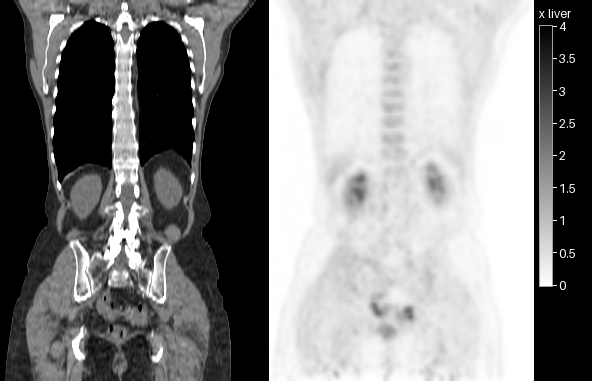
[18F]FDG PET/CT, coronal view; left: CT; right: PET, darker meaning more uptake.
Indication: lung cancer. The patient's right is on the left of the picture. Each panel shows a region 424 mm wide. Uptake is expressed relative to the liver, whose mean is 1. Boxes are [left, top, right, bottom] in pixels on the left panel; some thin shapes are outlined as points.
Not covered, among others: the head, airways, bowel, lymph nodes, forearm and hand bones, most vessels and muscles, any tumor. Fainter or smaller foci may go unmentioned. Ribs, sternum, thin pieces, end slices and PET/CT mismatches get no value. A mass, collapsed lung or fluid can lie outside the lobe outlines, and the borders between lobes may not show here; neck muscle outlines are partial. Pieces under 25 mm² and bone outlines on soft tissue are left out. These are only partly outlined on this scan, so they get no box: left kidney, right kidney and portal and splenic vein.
The plane lies in the back part of the trunk.
On this slice:
Left lower lobe: [136, 37, 194, 165]; mean uptake 0.2 times the liver's
Right lower lobe: [53, 69, 114, 180]; mean uptake 0.2 times the liver's
Left upper lobe: [141, 22, 181, 40]
Right upper lobe: [59, 22, 114, 77]; mean uptake 0.2 times the liver's
Aorta: [134, 66, 138, 80]
Left deep back muscles: [129, 0, 143, 18]; mean uptake 0.7 times the liver's
Right deep back muscles: [103, 0, 119, 18]; mean uptake 0.6 times the liver's
Left gluteus maximus: [170, 281, 207, 380]; mean uptake 0.4 times the liver's
Right gluteus maximus: [28, 281, 60, 380]; mean uptake 0.5 times the liver's
Left gluteus medius: [167, 253, 183, 308]; mean uptake 0.5 times the liver's
Right gluteus medius: [48, 247, 74, 308]; mean uptake 0.6 times the liver's
Left psoas: [143, 181, 147, 202]
Right psoas: [104, 178, 112, 205]
Left ilium: [149, 244, 170, 302]; mean uptake 0.7 times the liver's
Left ischium: [152, 344, 162, 361]
Right ilium: [70, 240, 90, 302]; mean uptake 0.8 times the liver's
Right ischium: [72, 328, 84, 361]
Sacrum: [86, 253, 112, 293] and [129, 256, 151, 296] and [108, 269, 131, 286]; mean uptake 0.7 times the liver's
Left scapula: outline 186,19 203,19 203,30 202,31 202,36 203,37 203,43 204,44 204,49 205,50 205,61 204,62 204,77 203,78 203,90 202,91 202,93 200,93 200,91 199,90 199,87 200,86 200,84 202,83 202,81 203,80 203,75 204,74 204,72 203,71 203,69 204,68 204,47 203,46 202,41 201,40 201,37 200,36 199,31 197,30 197,28 196,27 192,27 192,25 191,24 189,24 189,22 188,21 186,21; mean uptake 0.4 times the liver's
Right scapula: outline 51,9 55,9 56,12 62,12 64,18 52,28 49,37 46,65 43,69 44,80 47,84 47,93 44,93 42,69 45,65 45,50 48,43; mean uptake 0.6 times the liver's
Vertebrae (parts of 17 levels): [122, 3, 126, 11] and [117, 12, 131, 21] and [109, 19, 121, 30] and [129, 19, 142, 27] and [116, 34, 134, 49] and [116, 50, 131, 61] and [115, 62, 130, 74] and [115, 75, 130, 86] and [113, 87, 131, 99] and [113, 100, 132, 115] and [113, 116, 134, 130] and [112, 131, 137, 146] and [113, 147, 138, 161] and [112, 162, 137, 183] and [116, 184, 120, 196] and [134, 184, 139, 196] and [105, 203, 123, 227] and outline 134,203 136,203 137,206 142,206 142,208 146,209 146,211 144,214 137,214 136,218 132,219 132,227 130,230 129,215 and [109, 219, 140, 246] and [107, 237, 120, 255] and [135, 240, 139, 246] and [125, 247, 135, 258]; mean uptake 0.9 times the liver's
Right ribs: [97, 19, 107, 24] and [71, 22, 80, 30] and [112, 34, 115, 40] and [60, 41, 65, 49] and [56, 56, 60, 61] and [55, 69, 58, 77] and [53, 87, 56, 96] and [52, 106, 55, 115] and [51, 128, 53, 136] and [51, 153, 53, 161] and [57, 181, 60, 189]
Left ribs: [142, 19, 156, 24] and [171, 22, 180, 30] and [135, 31, 138, 40] and [182, 34, 186, 43] and [187, 50, 192, 58] and [190, 62, 194, 71] and [191, 78, 194, 90] and [193, 97, 194, 105] and [193, 119, 195, 127] and [193, 144, 195, 152] and [191, 175, 194, 183]
On PET there is increased uptake at [162, 181, 165, 186], in or next to the left kidney (peak uptake 2.1 times the liver's mean). Increased uptake in or close to the right kidney lies at [84, 187, 94, 199] and [87, 175, 94, 180]; brightest of these: peak uptake 2.5 times the liver's mean.
There is increased uptake at [137, 309, 142, 318] and [105, 303, 111, 314] (brightest of these: peak uptake 2.3 times the liver's mean).